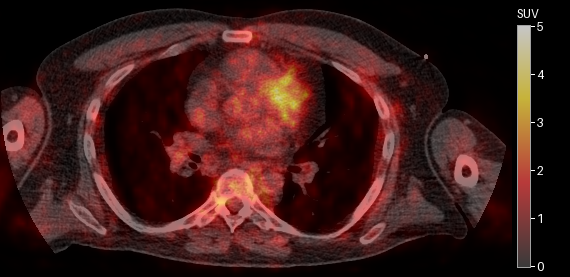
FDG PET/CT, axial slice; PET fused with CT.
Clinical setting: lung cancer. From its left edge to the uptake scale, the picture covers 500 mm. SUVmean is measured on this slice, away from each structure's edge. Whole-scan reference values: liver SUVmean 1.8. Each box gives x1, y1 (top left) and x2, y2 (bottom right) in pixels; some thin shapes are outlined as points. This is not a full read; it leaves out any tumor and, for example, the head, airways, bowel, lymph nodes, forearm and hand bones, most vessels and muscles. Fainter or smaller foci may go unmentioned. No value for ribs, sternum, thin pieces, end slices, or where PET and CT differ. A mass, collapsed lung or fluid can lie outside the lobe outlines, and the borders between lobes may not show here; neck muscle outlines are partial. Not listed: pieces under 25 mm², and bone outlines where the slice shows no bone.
Chest.
Left lower lobe, x1=274 y1=149 x2=373 y2=230, SUVmean 0.4, well below the liver. The right lower lobe is at x1=103 y1=140 x2=213 y2=222, SUVmean 0.4, well below the liver. The right middle lobe is at x1=106 y1=52 x2=205 y2=156, SUVmean 0.4, well below the liver. The left upper lobe is at x1=295 y1=66 x2=376 y2=162, SUVmean 0.4, well below the liver. Right upper lobe: x1=126 y1=52 x2=199 y2=85. Myocardium x1=255 y1=72 x2=302 y2=125: SUVmean 2.8, above the liver. The left atrium is at x1=231 y1=120 x2=280 y2=150, SUVmean 1.6, similar to the liver. The right atrium is at x1=188 y1=83 x2=220 y2=127, SUVmean 1.1, below the liver. Left ventricle: x1=257 y1=100 x2=262 y2=111. Right ventricle x1=217 y1=49 x2=279 y2=91: SUVmean 1.2, below the liver. Aorta x1=223 y1=94 x2=256 y2=119 and x1=260 y1=171 x2=283 y2=194: SUVmean 1.6, similar to the liver. Left deep back muscles x1=237 y1=223 x2=282 y2=250: SUVmean 1.0. Right deep back muscles x1=191 y1=220 x2=227 y2=247: SUVmean 0.8. Left humerus x1=454 y1=154 x2=477 y2=187: SUVmean 1.0. The right humerus is at x1=3 y1=120 x2=23 y2=150, SUVmean 1.0. The left scapula is at x1=361 y1=224 x2=383 y2=243. Right scapula outline 70,202 85,208 104,229 104,232 98,232 79,219 70,208: SUVmean 0.6. Sternum: x1=223 y1=30 x2=251 y2=42. Vertebrae (parts of two levels) at x1=217 y1=169 x2=253 y2=193 and x1=215 y1=197 x2=228 y2=213 and x1=240 y1=200 x2=251 y2=214 and x1=220 y1=212 x2=245 y2=231 and x1=198 y1=214 x2=214 y2=225 and x1=252 y1=215 x2=268 y2=228. The right ribs are at x1=106 y1=64 x2=133 y2=87 and x1=87 y1=100 x2=99 y2=119 and x1=84 y1=135 x2=94 y2=162 and outline 95,175 102,178 127,214 140,225 151,228 163,228 185,217 205,203 212,193 216,202 190,227 140,231 124,222 107,204. The left ribs are at x1=334 y1=63 x2=360 y2=82 and x1=375 y1=97 x2=388 y2=119 and x1=383 y1=134 x2=393 y2=160 and outline 380,178 379,191 367,210 336,236 301,236 278,230 252,206 257,197 269,211 300,234 333,234 348,224 369,189.